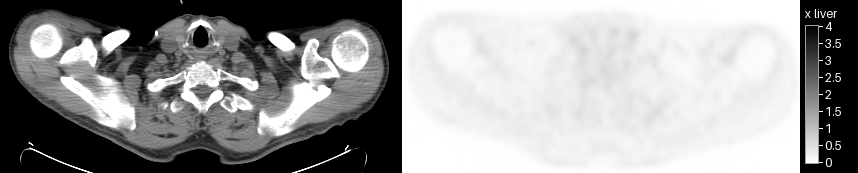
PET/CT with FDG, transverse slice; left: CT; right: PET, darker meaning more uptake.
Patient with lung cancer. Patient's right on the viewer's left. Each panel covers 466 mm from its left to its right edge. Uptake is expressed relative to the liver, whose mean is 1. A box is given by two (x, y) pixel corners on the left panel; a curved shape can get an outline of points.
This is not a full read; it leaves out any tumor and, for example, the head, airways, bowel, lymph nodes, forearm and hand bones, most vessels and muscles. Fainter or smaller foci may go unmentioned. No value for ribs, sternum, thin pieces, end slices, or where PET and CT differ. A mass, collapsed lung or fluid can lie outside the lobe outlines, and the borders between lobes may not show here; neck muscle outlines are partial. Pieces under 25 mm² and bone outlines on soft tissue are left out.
Lower neck and top of the chest.
[{"structure": "left thyroid lobe", "location": "(215, 40)-(222, 50)"}, {"structure": "right thyroid lobe", "location": "(178, 37)-(187, 53)"}, {"structure": "left deep back muscles", "location": "(207, 105)-(232, 132)", "uptake": "mean uptake 0.3 times the liver's"}, {"structure": "right deep back muscles", "location": "(169, 104)-(196, 130)", "uptake": "mean uptake 0.3 times the liver's"}, {"structure": "left clavicle", "location": "(270, 33)-(294, 51)"}, {"structure": "right clavicle", "location": "(102, 31)-(127, 51)", "uptake": "mean uptake 0.2 times the liver's"}, {"structure": "left humerus", "location": "(332, 29)-(368, 71)", "uptake": "mean uptake 0.1 times the liver's"}, {"structure": "right humerus", "location": "(31, 24)-(61, 59)", "uptake": "mean uptake 0.1 times the liver's"}, {"structure": "left scapula", "location": "outline (311, 40) (317, 42) (316, 53) (331, 60) (337, 69) (337, 76) (324, 81) (331, 89) (329, 95) (312, 106) (290, 130) (278, 134) (260, 131) (261, 110) (267, 115) (280, 114) (292, 100) (293, 86) (306, 81) (302, 74) (302, 58)", "uptake": "mean uptake 0.2 times the liver's"}, {"structure": "right scapula", "location": "(60, 76)-(134, 127) and (59, 40)-(96, 67)", "uptake": "mean uptake 0.3 times the liver's"}, {"structure": "vertebrae (parts of three levels)", "location": "(193, 62)-(204, 67) and (181, 68)-(221, 112) and (214, 91)-(235, 111) and (189, 93)-(197, 102) and (171, 101)-(182, 111)", "uptake": "mean uptake 0.5 times the liver's"}, {"structure": "right rib", "location": "(148, 72)-(185, 91)"}, {"structure": "left ribs", "location": "outline (218, 70) (238, 78) (254, 81) (257, 86) (255, 89) (250, 90) (232, 80) (218, 79) and (233, 96)-(251, 109)"}]